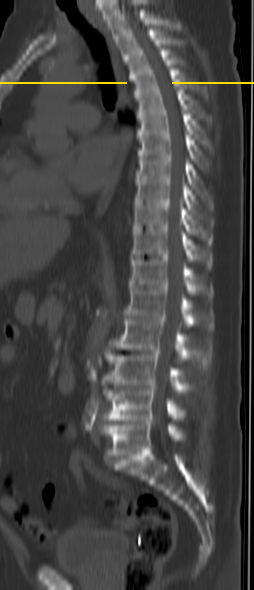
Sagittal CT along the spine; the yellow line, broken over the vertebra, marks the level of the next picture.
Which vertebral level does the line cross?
The line crosses the T4 vertebral body.
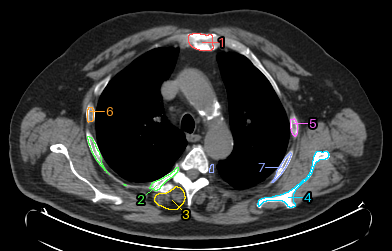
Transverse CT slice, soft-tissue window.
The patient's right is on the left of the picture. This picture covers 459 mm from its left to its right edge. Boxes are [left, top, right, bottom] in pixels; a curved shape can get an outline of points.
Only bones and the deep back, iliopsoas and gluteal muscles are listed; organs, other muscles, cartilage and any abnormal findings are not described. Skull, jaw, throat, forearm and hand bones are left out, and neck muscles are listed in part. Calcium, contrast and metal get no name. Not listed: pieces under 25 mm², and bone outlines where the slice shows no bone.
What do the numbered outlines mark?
1: sternum
2: right 5th rib
3: right deep back muscles
4: left scapula
5: left 3rd rib
6: right 4th rib
7: left 4th rib
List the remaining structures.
T4 vertebra: [182, 148, 208, 173] and outline 178,175 178,177 187,179 192,183 199,179 205,179 208,183 191,196 188,204 185,188 174,179
Part of T5: [161, 184, 172, 192] and [178, 174, 186, 179]
Left 2nd rib: outline 247,50 258,60 273,80 279,94 275,91 265,75 244,55 244,52
Right 3rd rib: [95, 78, 108, 93]
Right scapula: outline 57,144 66,148 74,170 81,177 101,192 119,196 121,201 118,203 110,198 94,201 94,190 73,172 68,158 63,153 51,149
Left deep back muscles: [194, 188, 223, 211]